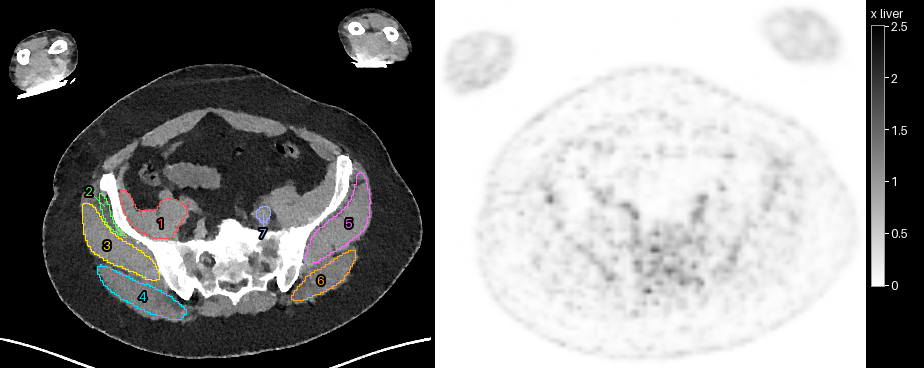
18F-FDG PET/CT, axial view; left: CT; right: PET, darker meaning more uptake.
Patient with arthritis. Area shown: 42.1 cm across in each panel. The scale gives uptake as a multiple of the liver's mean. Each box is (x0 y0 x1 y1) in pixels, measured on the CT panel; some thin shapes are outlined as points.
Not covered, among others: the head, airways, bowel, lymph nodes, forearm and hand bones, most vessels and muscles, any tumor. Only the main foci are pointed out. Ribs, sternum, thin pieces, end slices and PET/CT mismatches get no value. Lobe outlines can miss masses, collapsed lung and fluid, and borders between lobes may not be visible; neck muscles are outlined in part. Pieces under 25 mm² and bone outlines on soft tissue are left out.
The slice passes through the pelvis.
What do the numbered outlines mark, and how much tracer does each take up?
1: right iliopsoas, mean uptake 0.2 times the liver's
2: right gluteus minimus
3: right gluteus medius, mean uptake 0.2 times the liver's
4: right gluteus maximus, mean uptake 0.2 times the liver's
5: left gluteus medius, mean uptake 0.2 times the liver's
6: left gluteus maximus, mean uptake 0.2 times the liver's
7: left iliac vein
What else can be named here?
Right iliac artery: (159 190 172 198)
Right iliac vein: (179 198 196 211)
Left deep back muscles: (242 293 269 311); mean uptake 0.2 times the liver's
Right deep back muscles: (202 296 230 315); mean uptake 0.2 times the liver's
Left iliopsoas: (268 163 336 225); mean uptake 0.2 times the liver's
Left ilium: outline 340,154 351,160 348,190 340,204 306,238 299,274 287,291 281,291 277,281 283,270 289,232 311,223 331,202 337,187 337,157; mean uptake 0.4 times the liver's
Right ilium: outline 108,172 113,174 119,204 128,224 151,240 167,243 168,251 190,286 188,299 178,296 169,287 154,254 115,224 108,194 100,188 100,178; mean uptake 0.4 times the liver's
Sacrum: (169 220 287 303); mean uptake 0.5 times the liver's